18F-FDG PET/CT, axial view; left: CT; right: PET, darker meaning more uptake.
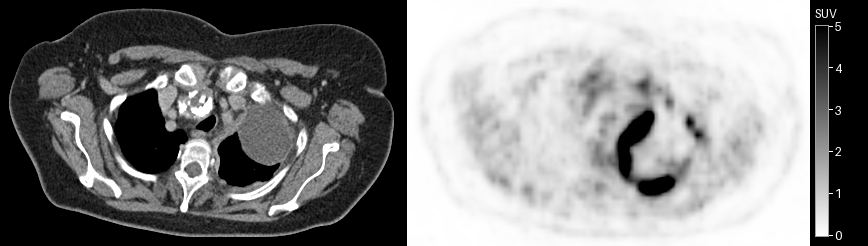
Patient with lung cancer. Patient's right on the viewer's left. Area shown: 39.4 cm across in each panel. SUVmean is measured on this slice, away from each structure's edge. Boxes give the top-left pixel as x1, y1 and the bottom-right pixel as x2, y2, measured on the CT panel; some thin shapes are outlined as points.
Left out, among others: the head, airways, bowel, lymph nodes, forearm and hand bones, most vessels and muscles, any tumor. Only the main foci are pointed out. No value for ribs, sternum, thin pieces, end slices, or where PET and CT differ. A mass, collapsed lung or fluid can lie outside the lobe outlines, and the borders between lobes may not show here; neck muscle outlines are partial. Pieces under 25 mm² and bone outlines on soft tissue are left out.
The slice passes through the thoracic inlet.
Left upper lobe: x1=224 y1=138 x2=278 y2=179. Right upper lobe x1=116 y1=90 x2=186 y2=172: SUVmean 0.6. Left deep back muscles, x1=193 y1=185 x2=223 y2=209, SUVmean 0.9. Right deep back muscles, x1=155 y1=177 x2=183 y2=204, SUVmean 1.1. The left clavicle is at x1=226 y1=72 x2=247 y2=91, SUVmean 3.0. The right clavicle is at x1=174 y1=65 x2=197 y2=85, SUVmean 2.5. The left scapula is at outline 331,142 336,142 338,148 325,156 320,173 305,184 297,198 298,206 294,209 280,208 270,213 271,206 290,200 319,169 322,163 322,148. The right scapula is at outline 64,111 79,117 80,140 91,164 101,176 114,181 121,191 119,195 98,178 90,186 80,180 86,171 87,159 76,143 74,125 61,117, SUVmean 1.6. Sternum: x1=223 y1=68 x2=231 y2=77. The vertebrae (parts of two levels) are at x1=187 y1=139 x2=209 y2=151 and x1=174 y1=152 x2=210 y2=211, SUVmean 1.7. The right ribs are at x1=146 y1=76 x2=166 y2=89 and x1=110 y1=96 x2=126 y2=110 and x1=104 y1=119 x2=111 y2=141 and x1=116 y1=157 x2=154 y2=179. Left ribs at x1=252 y1=85 x2=269 y2=101 and x1=284 y1=107 x2=297 y2=121 and x1=296 y1=130 x2=305 y2=155 and outline 284,170 286,170 285,173 277,183 262,195 247,199 233,196 235,194 251,193 262,188.
An area of increased uptake lies in the chest, left of the midline, next to the left upper lobe and a left rib, covering x1=208 y1=107 x2=270 y2=195; peak above SUV 5, the top of the scale. A focus of increased uptake lies in the lower neck or upper chest, left of the midline, next to a left rib, at x1=279 y1=116 x2=296 y2=139; peak above SUV 5, the top of the scale.